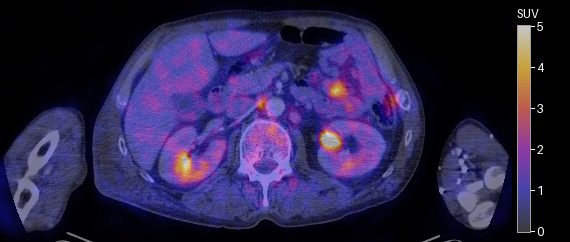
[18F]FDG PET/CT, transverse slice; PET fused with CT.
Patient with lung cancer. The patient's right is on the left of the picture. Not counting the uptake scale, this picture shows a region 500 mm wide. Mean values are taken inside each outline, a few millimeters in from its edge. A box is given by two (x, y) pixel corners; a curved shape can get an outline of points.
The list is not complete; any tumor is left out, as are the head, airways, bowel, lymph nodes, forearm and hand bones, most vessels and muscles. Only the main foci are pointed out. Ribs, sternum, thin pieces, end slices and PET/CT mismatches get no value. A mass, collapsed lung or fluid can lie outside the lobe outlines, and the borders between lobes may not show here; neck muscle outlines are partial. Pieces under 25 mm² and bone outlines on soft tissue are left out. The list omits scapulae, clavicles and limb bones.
Abdomen.
On this slice:
Gallbladder: (172, 93)-(203, 118); mean SUV 1.1, below the liver
Left kidney: (317, 121)-(385, 175); mean SUV 1.7, above the liver
Right kidney: (158, 127)-(225, 183); mean SUV 2.1, above the liver
Liver: outline (224, 30) (265, 33) (267, 38) (237, 55) (220, 54) (210, 45) (217, 64) (216, 74) (197, 91) (177, 92) (171, 96) (176, 123) (160, 145) (153, 166) (144, 169) (132, 157) (124, 134) (124, 116) (135, 87) (167, 42) (191, 33) (208, 36) (214, 31); mean SUV 1.3
Pancreas: (228, 65)-(280, 94); mean SUV 1.2, similar to the liver
Aorta: (264, 98)-(283, 115); mean SUV 1.0, below the liver
IVC: (228, 98)-(253, 117); mean SUV 1.2, similar to the liver
Left paraspinal muscles: (271, 181)-(344, 215); mean SUV 0.8
Right paraspinal muscles: (186, 182)-(260, 217); mean SUV 0.8
Left psoas muscle: (292, 130)-(307, 166)
Right psoas muscle: (228, 136)-(234, 164)
Vertebra: (238, 119)-(291, 204); mean SUV 1.9
Right ribs: (118, 138)-(126, 154) and (141, 173)-(153, 181)
Left ribs: (398, 92)-(410, 109) and (405, 130)-(411, 144) and (383, 168)-(391, 175)
Increased uptake in or close to the left kidney lies at (320, 132)-(339, 147); peak above the display maximum of SUV 5. On PET there is increased uptake at (181, 154)-(189, 171), in or next to the right kidney (peak above the display maximum of SUV 5).